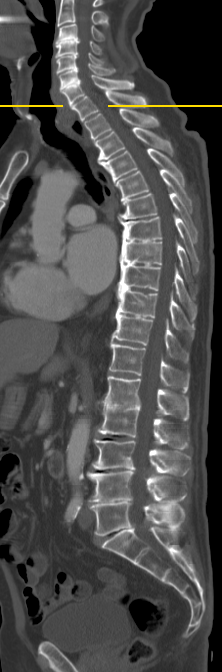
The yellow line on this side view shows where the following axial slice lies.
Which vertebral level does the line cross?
The line runs through the body of T1.
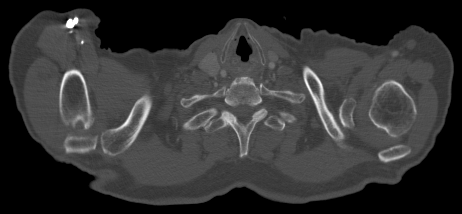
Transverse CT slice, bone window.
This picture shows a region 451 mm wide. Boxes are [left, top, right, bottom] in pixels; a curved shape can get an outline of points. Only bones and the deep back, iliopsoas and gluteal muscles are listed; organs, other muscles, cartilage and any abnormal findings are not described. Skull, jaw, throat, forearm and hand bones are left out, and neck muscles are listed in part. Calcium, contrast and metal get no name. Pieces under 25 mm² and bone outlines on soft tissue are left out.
Part of C7: [240, 77, 251, 79]. The T1 vertebra is at [224, 81, 262, 105] and outline 264,109 265,116 254,124 249,133 248,151 240,156 240,140 229,123 230,118 234,117 238,123 246,124 252,119 253,113 259,115. Part of T2: [204, 110, 232, 132] and [266, 115, 285, 129] and [255, 109, 263, 114]. Left 1st rib at [261, 85, 303, 102]. Left 2nd rib: [281, 113, 292, 122]. Right 1st rib: [181, 89, 221, 106]. The right 2nd rib is at [184, 107, 217, 128]. Left clavicle at outline 305,66 320,81 329,110 347,133 345,142 348,148 341,147 327,132 305,83. The right clavicle is at [100, 95, 150, 155]. The left humerus is at [368, 79, 416, 138]. The right humerus is at [59, 67, 93, 130]. The left scapula is at [337, 100, 357, 132] and [379, 143, 409, 162]. Right scapula: [64, 128, 99, 153]. The left deep back muscles are at [250, 127, 277, 156]. Right deep back muscles at [206, 129, 235, 156].